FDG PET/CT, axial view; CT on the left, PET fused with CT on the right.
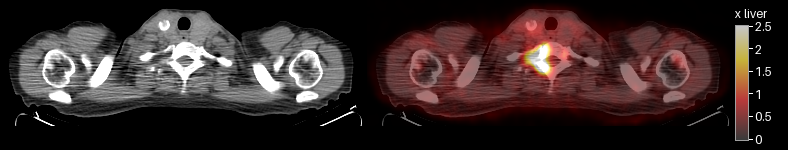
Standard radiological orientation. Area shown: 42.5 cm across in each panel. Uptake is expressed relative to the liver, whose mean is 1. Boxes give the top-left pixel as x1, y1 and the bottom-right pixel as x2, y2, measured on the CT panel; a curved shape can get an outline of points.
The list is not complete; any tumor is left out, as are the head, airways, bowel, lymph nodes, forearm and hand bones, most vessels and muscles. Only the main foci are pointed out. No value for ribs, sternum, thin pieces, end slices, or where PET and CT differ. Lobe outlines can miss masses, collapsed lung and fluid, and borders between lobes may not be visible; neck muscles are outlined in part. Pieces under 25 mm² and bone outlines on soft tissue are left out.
The slice passes through the thoracic inlet.
[{"structure": "left lobe of the thyroid", "location": "x1=191 y1=20 x2=202 y2=39"}, {"structure": "right lobe of the thyroid", "location": "x1=169 y1=19 x2=176 y2=36"}, {"structure": "left paraspinal muscles", "location": "x1=190 y1=72 x2=210 y2=91", "uptake": "about 0.3 x liver"}, {"structure": "right paraspinal muscles", "location": "x1=158 y1=71 x2=178 y2=88", "uptake": "about 0.4 x liver"}, {"structure": "left clavicle", "location": "x1=255 y1=65 x2=284 y2=94"}, {"structure": "right clavicle", "location": "x1=86 y1=59 x2=110 y2=88"}, {"structure": "left humerus", "location": "x1=289 y1=50 x2=321 y2=88", "uptake": "about 0.3 x liver"}, {"structure": "right humerus", "location": "x1=42 y1=50 x2=74 y2=87", "uptake": "about 0.3 x liver"}, {"structure": "left scapula", "location": "x1=297 y1=88 x2=316 y2=100 and x1=275 y1=61 x2=280 y2=68"}, {"structure": "right scapula", "location": "x1=50 y1=88 x2=69 y2=101 and x1=84 y1=59 x2=89 y2=66"}, {"structure": "vertebra", "location": "x1=168 y1=42 x2=204 y2=85"}, {"structure": "right rib", "location": "x1=164 y1=45 x2=173 y2=51 and x1=141 y1=53 x2=154 y2=60"}, {"structure": "left rib", "location": "x1=199 y1=47 x2=230 y2=65"}]
There is a focus of increased uptake at the edge of the spine (peak above the display maximum of 2.5 x liver), at x1=157 y1=43 x2=183 y2=74.